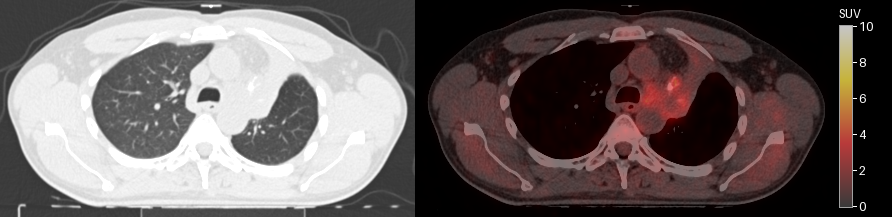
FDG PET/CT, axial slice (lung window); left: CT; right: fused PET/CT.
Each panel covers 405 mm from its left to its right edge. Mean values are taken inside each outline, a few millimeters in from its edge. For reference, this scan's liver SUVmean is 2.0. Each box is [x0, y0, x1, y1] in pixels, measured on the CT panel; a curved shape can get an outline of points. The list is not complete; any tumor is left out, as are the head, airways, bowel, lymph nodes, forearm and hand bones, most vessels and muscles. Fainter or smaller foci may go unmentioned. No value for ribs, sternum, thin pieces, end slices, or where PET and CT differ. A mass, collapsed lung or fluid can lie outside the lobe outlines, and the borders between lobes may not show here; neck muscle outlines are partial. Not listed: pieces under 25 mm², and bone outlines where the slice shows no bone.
Thoracic level.
On this slice:
- Left lower lobe: [231, 118, 290, 164]; SUVmean 0.5, well below the liver
- Left upper lobe: [264, 75, 317, 157]; SUVmean 0.3, well below the liver
- Right upper lobe: [91, 42, 212, 158]; SUVmean 0.4, well below the liver
- Aorta: [218, 101, 247, 134] and [208, 48, 240, 80]; SUVmean 1.3, below the liver
- Left deep back muscles: [210, 167, 246, 189]; SUVmean 1.0
- Right deep back muscles: [161, 164, 200, 187]; SUVmean 0.9
- Left scapula: outline 358,131 363,132 363,142 350,144 339,160 315,176 306,188 301,190 301,186 312,175 323,170 341,154 349,136
- Right scapula: outline 47,123 59,125 70,150 113,187 104,190 101,179 69,152 60,135 46,133
- Sternum: [189, 26, 228, 41]
- Vertebrae (parts of two levels): [186, 115, 222, 143] and outline 214,143 218,144 218,148 223,155 238,164 241,169 239,171 234,171 223,165 218,159 209,159 and [166, 144, 198, 169] and [197, 161, 210, 188]; SUVmean 1.6
- Right ribs: [133, 34, 157, 52] and [88, 71, 100, 84] and [82, 96, 89, 109] and [87, 119, 97, 138] and outline 184,138 187,141 184,150 160,169 121,163 110,152 115,150 133,159 155,159 174,151
- Left ribs: [248, 28, 294, 60] and [316, 87, 324, 104] and [319, 116, 326, 135] and outline 223,138 227,139 236,153 249,161 269,167 290,165 290,170 281,175 247,171 222,148 and [305, 144, 315, 160]
There is a focus of increased uptake in the chest, left of the midline (peak SUV 4.4 in this picture), at [249, 77, 267, 109]. Focal uptake in the chest, left of the midline, next to the aorta, at [222, 86, 241, 101]: peak SUV 3.5 in this picture. Focal uptake in the chest, left of the midline, next to the left lower lobe and the aorta, at [252, 113, 256, 119]: peak SUV 3.0 in this picture.